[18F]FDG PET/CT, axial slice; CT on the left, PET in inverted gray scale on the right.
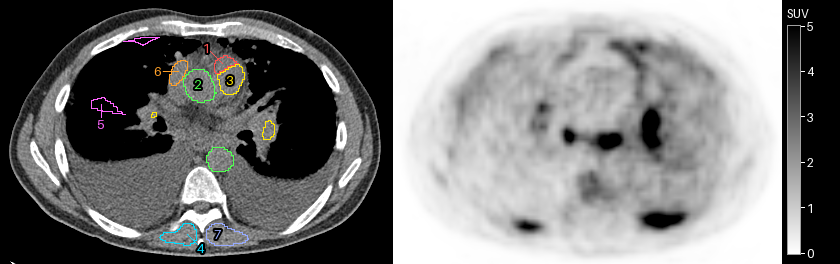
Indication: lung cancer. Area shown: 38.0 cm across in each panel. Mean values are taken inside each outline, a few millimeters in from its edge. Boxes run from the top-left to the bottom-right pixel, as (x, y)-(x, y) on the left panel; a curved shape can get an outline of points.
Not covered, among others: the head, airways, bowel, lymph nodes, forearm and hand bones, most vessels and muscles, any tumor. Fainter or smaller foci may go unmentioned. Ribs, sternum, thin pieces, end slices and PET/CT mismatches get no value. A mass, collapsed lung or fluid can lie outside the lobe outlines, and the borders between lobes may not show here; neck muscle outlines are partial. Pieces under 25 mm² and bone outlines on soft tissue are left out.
The slice passes through the chest.
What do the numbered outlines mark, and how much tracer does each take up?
1: top of the right ventricular outflow tract or start of the pulmonary artery
2: aorta, mean SUV 1.7
3: pulmonary artery, mean SUV 1.6
4: right paraspinal muscles, mean SUV 0.8
5: upper lobe of the right lung
6: right atrium, mean SUV 1.1
7: left paraspinal muscles, mean SUV 0.8
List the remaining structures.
Left scapula: (339, 159)-(360, 187)
Right scapula: outline (32, 142) (35, 143) (39, 153) (56, 177) (58, 184) (35, 161) (30, 149)
Sternum: (181, 23)-(224, 35)
Vertebra: (183, 168)-(220, 204) and (170, 212)-(220, 230); mean SUV 2.7
Right ribs: (91, 32)-(131, 54) and (55, 86)-(68, 111) and (55, 140)-(67, 177) and outline (91, 211) (112, 223) (133, 229) (141, 234) (122, 236) (112, 233) (94, 219)
Left ribs: (275, 33)-(301, 51) and (322, 66)-(338, 93) and (337, 123)-(345, 148) and outline (328, 188) (330, 191) (321, 208) (304, 225) (290, 233) (282, 233) and (220, 196)-(228, 215)
An area of increased uptake lies in the chest, left of the midline, next to the pulmonary artery, covering (242, 102)-(272, 162); peak above the display maximum of SUV 5. Focal uptake in the chest, left of the midline, next to a left rib, at (246, 209)-(294, 229): peak above the display maximum of SUV 5. An area of increased uptake lies in the chest, near the midline, next to the aorta, covering (169, 127)-(238, 150); peak above the display maximum of SUV 5. There is a focus of increased uptake in the chest, right of the midline, next to a right rib (peak above the display maximum of SUV 5), at (122, 220)-(147, 231). There is a focus of increased uptake in the chest, left of the midline (SUV up to 4.7 here), at (237, 42)-(257, 55). A focus of increased uptake lies in the chest, left of the midline, at (217, 41)-(231, 43); SUV up to 3.3 here.